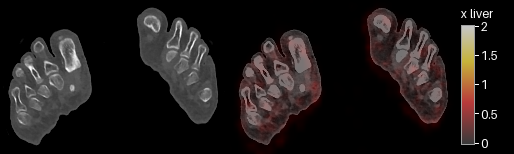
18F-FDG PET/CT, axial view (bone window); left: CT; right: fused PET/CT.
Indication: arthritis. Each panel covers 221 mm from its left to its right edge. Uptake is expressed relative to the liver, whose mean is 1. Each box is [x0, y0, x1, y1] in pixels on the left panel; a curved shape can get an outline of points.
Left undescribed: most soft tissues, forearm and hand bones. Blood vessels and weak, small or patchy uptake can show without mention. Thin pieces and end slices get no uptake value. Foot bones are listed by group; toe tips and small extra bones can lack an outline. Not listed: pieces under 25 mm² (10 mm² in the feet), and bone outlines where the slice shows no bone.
The slice passes through the ankles or feet.
| Structure | Location |
|---|---|
| left metatarsal bones | outline 169,48 179,51 181,55 188,58 188,63 197,70 196,81 189,83 188,69 182,72 178,70 176,57 171,60 166,58 and [201, 84, 211, 101] |
| right metatarsal bones | outline 52,71 58,71 64,84 62,87 51,87 47,97 40,95 39,107 35,109 26,94 38,90 39,82 47,81 46,75 and [17, 108, 25, 123] and [69, 84, 73, 89] |
| left toe bones | [168, 19, 183, 49] and [145, 13, 160, 32] and [180, 30, 197, 57] and [192, 44, 205, 69] |
| right toe bones | [57, 35, 81, 72] and [25, 55, 42, 81] and [12, 85, 24, 110] and [43, 59, 58, 74] and [34, 41, 42, 50] and [17, 68, 22, 77] and [25, 85, 31, 93] |